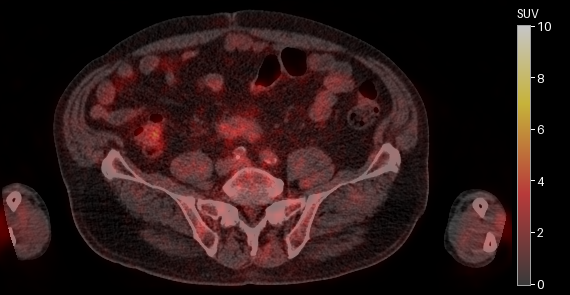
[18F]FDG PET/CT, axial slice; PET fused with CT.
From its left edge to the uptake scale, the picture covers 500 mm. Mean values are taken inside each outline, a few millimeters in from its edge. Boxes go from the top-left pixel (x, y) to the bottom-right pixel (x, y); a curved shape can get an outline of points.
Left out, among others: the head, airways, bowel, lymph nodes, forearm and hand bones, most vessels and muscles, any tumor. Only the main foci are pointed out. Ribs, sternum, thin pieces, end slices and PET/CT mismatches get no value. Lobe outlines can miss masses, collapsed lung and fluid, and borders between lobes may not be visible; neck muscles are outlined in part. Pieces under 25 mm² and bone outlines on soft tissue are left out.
Pelvic level.
Left iliac artery: (261, 150) to (279, 164). Right common iliac artery at (232, 147) to (245, 158). Left iliac vein: (234, 158) to (251, 167). Right common iliac vein at (215, 159) to (233, 175). Left deep back muscles, (260, 230) to (283, 264), SUVmean 1.6. Right deep back muscles, (220, 228) to (248, 266), SUVmean 0.9. Left gluteus maximus, (311, 230) to (364, 257), SUVmean 0.7. The right gluteus maximus is at (138, 228) to (194, 257), SUVmean 0.6. Left gluteus medius (315, 173) to (393, 233): SUVmean 0.8. Right gluteus medius (111, 181) to (190, 233): SUVmean 0.7. The left iliopsoas is at (286, 147) to (376, 192), SUVmean 1.1. The right iliopsoas is at (138, 153) to (211, 193), SUVmean 1.5. Left ilium, outline (386, 142) (399, 153) (396, 172) (389, 170) (376, 177) (341, 184) (332, 190) (317, 205) (307, 241) (294, 257) (289, 258) (286, 236) (300, 220) (309, 196) (357, 178) (368, 169), SUVmean 1.5. The right ilium is at outline (112, 148) (119, 151) (123, 161) (141, 178) (194, 199) (200, 220) (217, 234) (213, 257) (194, 237) (183, 210) (168, 193) (139, 181) (104, 175) (101, 162), SUVmean 1.6. Sacrum, outline (234, 198) (251, 201) (270, 198) (274, 202) (303, 198) (305, 204) (287, 220) (280, 223) (266, 221) (259, 231) (256, 246) (252, 247) (236, 221) (223, 223) (220, 217) (211, 217) (197, 207) (198, 199) (227, 202) (236, 208) (237, 217) (244, 224) (254, 228) (263, 220) (266, 208) (271, 204) (238, 203) (232, 200), SUVmean 1.7. Vertebra, (223, 168) to (282, 195) and (226, 222) to (234, 224), SUVmean 2.4.